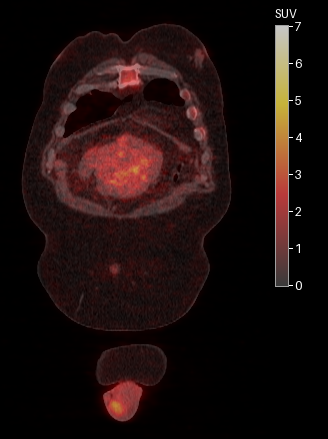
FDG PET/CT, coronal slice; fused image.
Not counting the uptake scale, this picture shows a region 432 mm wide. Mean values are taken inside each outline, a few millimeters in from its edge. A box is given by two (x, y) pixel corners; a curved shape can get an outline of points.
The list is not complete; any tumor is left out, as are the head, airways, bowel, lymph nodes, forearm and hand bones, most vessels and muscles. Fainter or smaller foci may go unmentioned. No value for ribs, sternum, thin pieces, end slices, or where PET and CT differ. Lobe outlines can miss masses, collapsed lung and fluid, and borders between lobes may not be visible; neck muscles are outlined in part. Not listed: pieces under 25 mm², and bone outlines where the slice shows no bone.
The plane lies in the front part of the trunk.
Outlined structures:
- Liver: (78, 135)-(162, 198); SUVmean 2.0
- Right middle lobe: (64, 92)-(117, 136); SUVmean 0.3
- Left upper lobe: (145, 81)-(182, 104); SUVmean 0.3
- Sternum: (118, 64)-(137, 87)
- Left rib: (194, 109)-(195, 113)